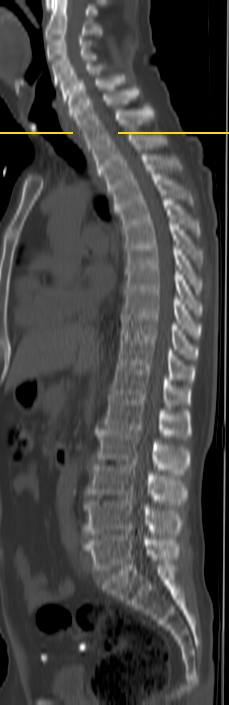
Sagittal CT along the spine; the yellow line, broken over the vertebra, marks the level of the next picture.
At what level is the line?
Level: T1.
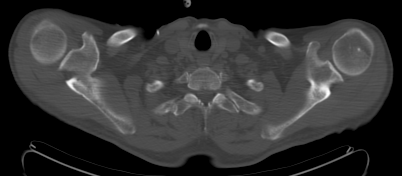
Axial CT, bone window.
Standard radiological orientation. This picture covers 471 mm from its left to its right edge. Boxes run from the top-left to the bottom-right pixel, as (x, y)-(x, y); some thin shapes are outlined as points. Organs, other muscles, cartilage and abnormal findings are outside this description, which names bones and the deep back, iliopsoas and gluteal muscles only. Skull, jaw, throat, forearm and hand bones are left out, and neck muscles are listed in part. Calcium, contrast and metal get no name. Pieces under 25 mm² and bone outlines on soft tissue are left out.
Labeled structures:
T1 vertebra: (188, 68)-(220, 89) and (200, 107)-(210, 113)
Part of T2: (174, 94)-(202, 115) and (209, 93)-(237, 112)
Left 1st rib: (245, 79)-(262, 91) and (221, 73)-(226, 79)
Left 2nd rib: (227, 91)-(259, 114)
Right 1st rib: (146, 80)-(164, 91) and (176, 74)-(186, 82)
Right 2nd rib: (155, 101)-(174, 113)
Left clavicle: (266, 32)-(288, 46)
Right clavicle: (109, 29)-(135, 46)
Left humerus: (332, 28)-(373, 75)
Right humerus: (30, 19)-(67, 64)
Left scapula: outline (311, 42) (317, 44) (317, 56) (321, 60) (330, 60) (341, 73) (343, 81) (334, 83) (325, 100) (288, 126) (278, 137) (263, 137) (268, 125) (285, 122) (305, 105) (306, 92) (310, 86) (307, 77) (307, 50)
Right scapula: outline (85, 32) (92, 36) (98, 50) (98, 63) (92, 75) (101, 80) (104, 100) (111, 109) (130, 118) (134, 128) (131, 133) (123, 133) (93, 105) (70, 89) (66, 84) (70, 73) (58, 69) (60, 60) (68, 51) (83, 45)
Left deep back muscles: (210, 110)-(236, 136)
Right deep back muscles: (171, 110)-(200, 135)